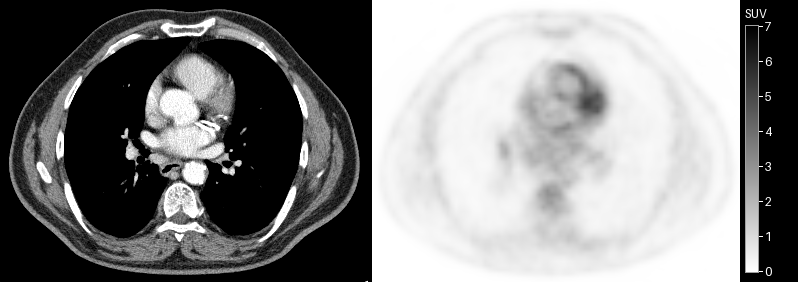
FDG PET/CT, axial view; left: CT; right: PET, darker meaning more uptake.
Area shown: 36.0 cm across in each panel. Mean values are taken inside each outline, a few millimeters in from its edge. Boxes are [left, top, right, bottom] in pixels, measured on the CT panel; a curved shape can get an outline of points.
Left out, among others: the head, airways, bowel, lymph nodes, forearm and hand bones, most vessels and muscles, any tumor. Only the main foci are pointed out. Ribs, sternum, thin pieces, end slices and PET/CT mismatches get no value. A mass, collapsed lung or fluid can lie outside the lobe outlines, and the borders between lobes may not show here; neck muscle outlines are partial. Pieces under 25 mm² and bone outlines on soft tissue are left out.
The slice passes through the chest.
[{"structure": "lower lobe of the left lung", "location": "[202, 152, 298, 234]", "uptake": "mean SUV 0.4"}, {"structure": "lower lobe of the right lung", "location": "[68, 155, 165, 236]", "uptake": "mean SUV 0.4"}, {"structure": "middle lobe of the right lung", "location": "[66, 91, 144, 164]", "uptake": "mean SUV 0.3"}, {"structure": "upper lobe of the left lung", "location": "[200, 40, 301, 159]", "uptake": "mean SUV 0.3"}, {"structure": "upper lobe of the right lung", "location": "outline 182,37 190,39 155,77 148,81 142,96 124,91 89,91 74,101 69,113 72,100 83,81 106,58 137,41 170,40 and [65, 131, 82, 173]", "uptake": "mean SUV 0.2"}, {"structure": "heart muscle", "location": "[203, 85, 231, 113]", "uptake": "SUV up to 5.2 here"}, {"structure": "left atrium", "location": "[160, 121, 215, 154]", "uptake": "mean SUV 2.3"}, {"structure": "right atrium", "location": "[143, 78, 159, 114]", "uptake": "mean SUV 1.5"}, {"structure": "right ventricle", "location": "[174, 54, 221, 96]", "uptake": "mean SUV 2.4"}, {"structure": "aorta", "location": "[160, 89, 198, 122] and [182, 161, 205, 184]", "uptake": "mean SUV 1.8"}, {"structure": "left paraspinal muscles", "location": "[183, 234, 225, 254]", "uptake": "mean SUV 1.2"}, {"structure": "right paraspinal muscles", "location": "[137, 232, 175, 254]", "uptake": "mean SUV 0.8"}, {"structure": "right scapula", "location": "[38, 163, 50, 182]"}, {"structure": "sternum", "location": "[167, 22, 205, 36]"}, {"structure": "vertebrae (parts of two levels)", "location": "[163, 183, 198, 217] and [157, 222, 204, 231] and [176, 234, 182, 241]", "uptake": "mean SUV 2.4"}, {"structure": "right ribs", "location": "[65, 77, 81, 107] and [57, 131, 62, 157] and [65, 183, 88, 231]"}, {"structure": "left ribs", "location": "[257, 43, 275, 59] and [294, 85, 307, 116] and [300, 143, 307, 167] and outline 293,188 295,188 295,194 287,213 278,227 260,241 276,224 286,197"}]